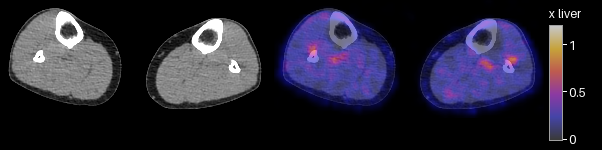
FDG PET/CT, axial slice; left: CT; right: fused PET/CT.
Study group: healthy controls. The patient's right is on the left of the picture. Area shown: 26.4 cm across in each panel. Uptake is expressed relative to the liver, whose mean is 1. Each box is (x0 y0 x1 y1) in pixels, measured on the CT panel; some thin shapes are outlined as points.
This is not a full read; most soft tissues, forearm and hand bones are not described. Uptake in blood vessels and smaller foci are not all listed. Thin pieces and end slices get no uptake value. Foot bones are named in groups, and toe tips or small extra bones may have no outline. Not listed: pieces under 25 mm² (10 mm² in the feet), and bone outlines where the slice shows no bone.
Lower legs.
| Structure | Location | Uptake |
|---|---|---|
| left fibula | (229 60 239 72) | - |
| right fibula | (34 50 44 62) | - |
| left tibia | (192 19 222 53) | about 0.1 x liver |
| right tibia | (55 11 82 48) | about 0.1 x liver |